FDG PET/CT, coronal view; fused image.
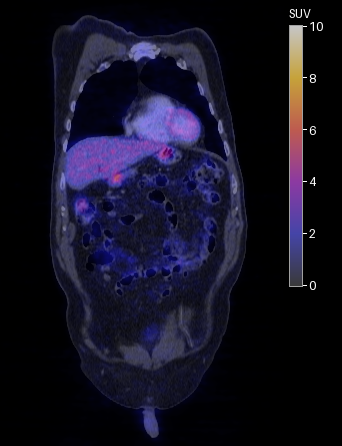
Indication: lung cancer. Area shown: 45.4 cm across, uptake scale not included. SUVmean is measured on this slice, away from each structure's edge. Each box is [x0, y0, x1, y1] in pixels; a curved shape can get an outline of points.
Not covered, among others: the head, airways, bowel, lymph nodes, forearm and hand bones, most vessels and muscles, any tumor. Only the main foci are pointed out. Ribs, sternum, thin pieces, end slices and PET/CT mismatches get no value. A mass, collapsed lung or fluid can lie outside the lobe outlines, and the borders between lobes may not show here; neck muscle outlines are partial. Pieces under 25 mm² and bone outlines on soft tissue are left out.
The plane lies in the front part of the trunk.
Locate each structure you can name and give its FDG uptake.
Anatomy and uptake:
- Liver: [65, 137, 165, 190]; SUVmean about 2.7
- Right middle lobe: [68, 96, 131, 147]; SUVmean about 0.4, well below the liver
- Left upper lobe: outline 158,58 162,60 171,58 179,69 192,75 199,95 204,97 208,111 216,122 224,158 218,153 207,149 205,145 207,131 197,113 190,110 185,102 181,102 175,96 152,89 141,80 141,71 144,67; SUVmean about 0.4, well below the liver
- Right upper lobe: [79, 62, 136, 100]; SUVmean about 0.3, well below the liver
- Stomach: [157, 148, 181, 164] and [107, 167, 136, 188]; SUVmean about 2.9; within 1 cm of its outline or inside it: peak SUV 5.3 in this picture
- Myocardium: [166, 109, 201, 145]; SUVmean about 2.5, similar to the liver
- Left ventricle: [176, 114, 195, 141]; SUVmean about 2.7, similar to the liver
- Right ventricle: [131, 94, 176, 143]; SUVmean about 1.9, below the liver
- Sternum: [130, 41, 155, 61]
- Right ribs: [98, 67, 100, 72] and [80, 81, 86, 91] and [71, 101, 74, 111] and [66, 120, 70, 130] and [63, 141, 67, 151] and [60, 174, 64, 188]
- Left ribs: [197, 82, 203, 95] and [208, 103, 213, 113] and [218, 122, 221, 132] and [223, 142, 228, 156] and [232, 176, 235, 183]